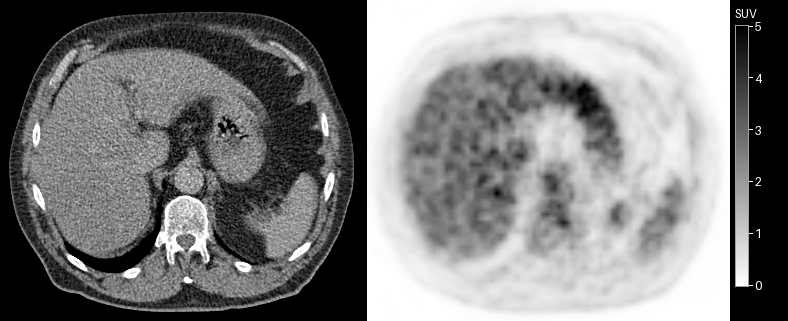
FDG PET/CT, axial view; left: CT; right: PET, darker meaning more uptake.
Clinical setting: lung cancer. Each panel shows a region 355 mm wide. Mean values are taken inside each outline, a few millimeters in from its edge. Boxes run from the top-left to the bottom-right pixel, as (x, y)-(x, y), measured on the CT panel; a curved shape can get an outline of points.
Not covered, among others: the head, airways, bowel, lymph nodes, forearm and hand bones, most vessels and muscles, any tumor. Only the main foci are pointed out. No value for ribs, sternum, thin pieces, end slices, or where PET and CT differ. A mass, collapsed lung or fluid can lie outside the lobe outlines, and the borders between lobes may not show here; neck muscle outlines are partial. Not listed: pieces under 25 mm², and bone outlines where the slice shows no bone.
Level of the lung bases and upper abdomen.
Liver (38, 49)-(248, 254): mean SUV 2.6 away from the foci. Lower lobe of the right lung: outline (158, 225) (159, 231) (148, 251) (139, 261) (120, 271) (99, 270) (69, 251) (69, 248) (90, 259) (117, 259) (132, 251). Spleen (250, 172)-(317, 258): mean SUV 2.1. Stomach with its contents (209, 95)-(265, 181): mean SUV 2.6; in or next to it: peak above the display maximum of SUV 5. The aorta is at (175, 166)-(203, 193), mean SUV 2.9. IVC at (138, 158)-(157, 173). Left paraspinal muscles, (195, 259)-(271, 293), mean SUV 0.8. The right paraspinal muscles are at (109, 259)-(180, 298), mean SUV 0.6. Vertebrae (parts of two levels) (164, 195)-(208, 262) and (184, 277)-(191, 282): mean SUV 2.6. The right ribs are at (33, 123)-(38, 144) and (33, 185)-(43, 208) and (156, 233)-(164, 246) and (67, 254)-(86, 270) and (123, 268)-(139, 278). Left ribs at (321, 114)-(326, 134) and (326, 172)-(334, 199) and (290, 242)-(309, 259) and (236, 262)-(251, 271).
A focus of increased uptake lies in the liver, at (193, 83)-(203, 94); SUV up to 4.8 here. Focal uptake in the liver, at (176, 85)-(182, 91): SUV up to 4.7 here.